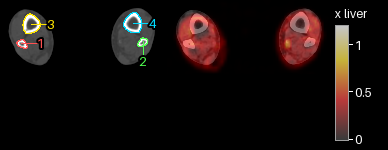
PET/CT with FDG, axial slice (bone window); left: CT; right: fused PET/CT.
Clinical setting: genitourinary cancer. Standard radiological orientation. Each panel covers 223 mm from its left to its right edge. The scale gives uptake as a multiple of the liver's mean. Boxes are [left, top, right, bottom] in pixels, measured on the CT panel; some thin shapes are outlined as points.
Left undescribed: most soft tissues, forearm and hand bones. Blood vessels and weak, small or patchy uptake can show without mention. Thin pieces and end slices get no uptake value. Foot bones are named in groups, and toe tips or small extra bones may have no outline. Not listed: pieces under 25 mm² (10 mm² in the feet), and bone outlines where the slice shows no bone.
Lower legs.
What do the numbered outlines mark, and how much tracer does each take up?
1: right fibula
2: left fibula
3: right tibia, mean uptake 0.2 times the liver's
4: left tibia, mean uptake 0.1 times the liver's